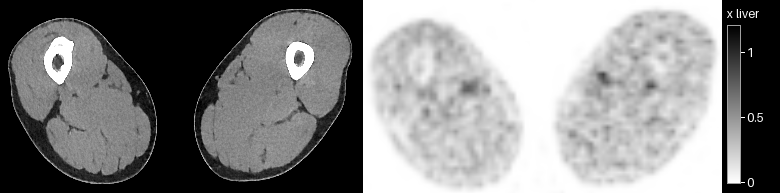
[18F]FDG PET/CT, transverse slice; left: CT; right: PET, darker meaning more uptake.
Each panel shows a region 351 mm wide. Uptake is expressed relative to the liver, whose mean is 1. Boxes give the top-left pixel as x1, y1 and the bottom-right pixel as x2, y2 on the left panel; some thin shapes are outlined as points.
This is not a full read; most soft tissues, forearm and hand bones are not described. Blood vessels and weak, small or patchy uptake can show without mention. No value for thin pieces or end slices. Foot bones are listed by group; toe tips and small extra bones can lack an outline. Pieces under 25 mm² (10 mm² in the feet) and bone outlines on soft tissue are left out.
Thigh level.
[{"structure": "left femur", "location": "x1=286 y1=40 x2=314 y2=79", "uptake": "mean uptake 0.2 times the liver's"}, {"structure": "right femur", "location": "x1=43 y1=35 x2=73 y2=83", "uptake": "mean uptake 0.2 times the liver's"}]